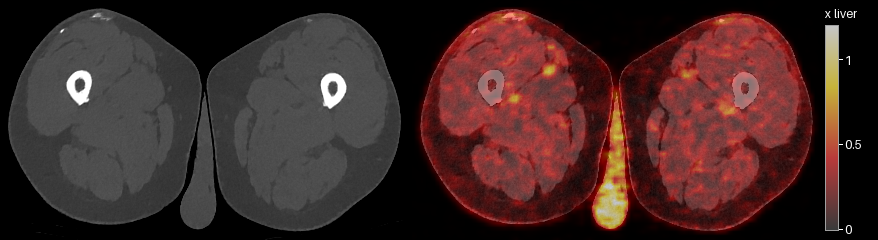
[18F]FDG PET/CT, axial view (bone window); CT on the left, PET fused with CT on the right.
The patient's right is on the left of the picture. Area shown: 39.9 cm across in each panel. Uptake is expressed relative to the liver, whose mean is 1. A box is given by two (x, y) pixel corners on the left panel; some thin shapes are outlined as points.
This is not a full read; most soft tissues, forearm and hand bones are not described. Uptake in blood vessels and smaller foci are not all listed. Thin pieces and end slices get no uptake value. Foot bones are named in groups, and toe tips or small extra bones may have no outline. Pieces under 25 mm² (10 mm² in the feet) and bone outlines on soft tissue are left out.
Thigh level.
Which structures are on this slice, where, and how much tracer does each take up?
Anatomy and uptake:
Left femur: (320, 70)-(347, 107); mean uptake 0.2 times the liver's
Right femur: (65, 68)-(92, 104); mean uptake 0.2 times the liver's
A focus of increased uptake lies between the thighs, at (184, 180)-(214, 226); peak above 1.2 times the liver's mean, the top of the scale.